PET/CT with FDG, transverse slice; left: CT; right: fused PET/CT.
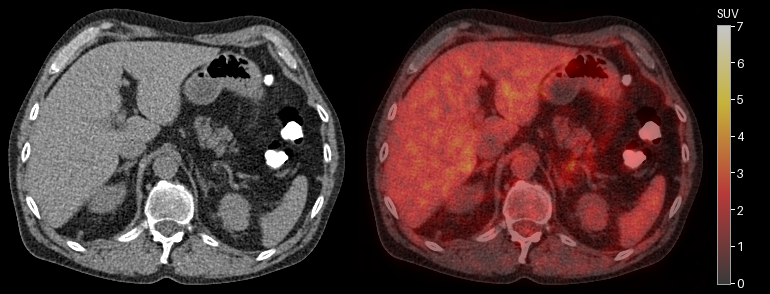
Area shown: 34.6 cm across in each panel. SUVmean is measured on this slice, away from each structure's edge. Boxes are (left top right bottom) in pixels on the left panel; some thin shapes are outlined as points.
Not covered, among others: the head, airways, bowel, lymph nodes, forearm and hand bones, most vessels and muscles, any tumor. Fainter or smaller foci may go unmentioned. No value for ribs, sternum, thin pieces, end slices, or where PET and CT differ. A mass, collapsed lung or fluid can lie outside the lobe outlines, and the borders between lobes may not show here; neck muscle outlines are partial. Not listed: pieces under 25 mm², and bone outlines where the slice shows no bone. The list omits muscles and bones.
Abdomen.
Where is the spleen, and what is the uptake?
At (260 176 307 246); mean SUV 2.3, similar to the liver.
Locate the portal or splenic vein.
At (116 113 124 128).
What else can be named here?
Stomach with its contents: (182 52 259 104); mean SUV 1.6, below the liver
Left kidney: (219 193 250 231); mean SUV 1.8, below the liver
Left adrenal: (197 172 215 197)
Right adrenal: (117 161 136 174)
IVC: (119 139 145 158); mean SUV 1.7, below the liver
Aorta: (153 155 178 178); mean SUV 2.0, below the liver
Pancreas: (194 115 232 151); mean SUV 1.6, below the liver
Right kidney: (88 182 125 212)
Liver: (26 41 218 226); mean SUV 2.5